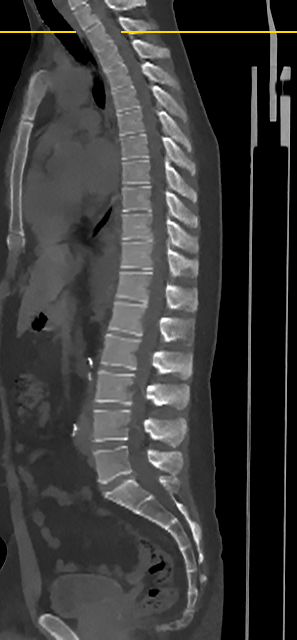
The yellow line on this side view shows where the following axial slice lies.
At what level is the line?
Level: T2.
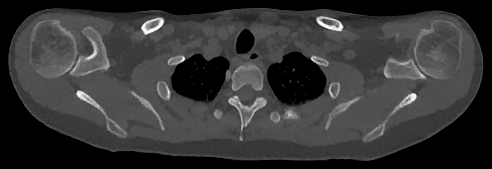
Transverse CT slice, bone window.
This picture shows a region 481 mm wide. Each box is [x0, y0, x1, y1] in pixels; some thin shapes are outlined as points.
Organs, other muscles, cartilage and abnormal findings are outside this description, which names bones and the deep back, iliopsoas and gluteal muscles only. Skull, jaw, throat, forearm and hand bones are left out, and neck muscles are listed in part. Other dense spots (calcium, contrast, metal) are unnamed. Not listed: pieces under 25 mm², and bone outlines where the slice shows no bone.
The T2 vertebra is at [232, 66, 263, 91] and [228, 101, 265, 123]. Part of T3 at [266, 110, 279, 123] and [212, 107, 225, 120] and [255, 98, 265, 103] and [229, 97, 239, 102]. Left 1st rib at [311, 56, 327, 66]. The left 2nd rib is at [328, 82, 339, 98]. Left 3rd rib: [284, 110, 298, 117]. The right 1st rib is at [168, 56, 184, 64]. Right 2nd rib: [157, 81, 170, 100]. Left clavicle at [311, 14, 340, 30]. Right clavicle at [143, 15, 168, 33]. The left humerus is at [415, 20, 463, 79]. The right humerus is at [29, 18, 78, 77]. Left scapula: [386, 58, 426, 83] and outline 406,92 412,92 416,95 416,99 390,114 383,124 382,133 376,139 363,142 361,140 364,135 390,113 and outline 375,91 377,93 374,96 361,100 351,113 341,114 333,121 330,128 327,128 338,107 359,100. The right scapula is at [68, 49, 108, 76] and outline 79,91 90,92 104,107 108,116 127,132 128,137 115,136 109,129 106,115 101,109 80,99 77,96 and [119, 87, 162, 129] and [85, 26, 98, 42]. Left deep back muscles: [250, 112, 276, 137]. Right deep back muscles: [210, 107, 239, 134].